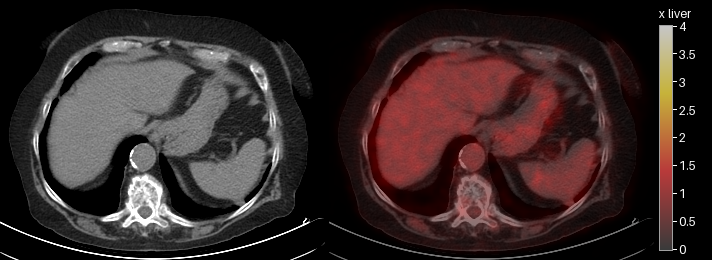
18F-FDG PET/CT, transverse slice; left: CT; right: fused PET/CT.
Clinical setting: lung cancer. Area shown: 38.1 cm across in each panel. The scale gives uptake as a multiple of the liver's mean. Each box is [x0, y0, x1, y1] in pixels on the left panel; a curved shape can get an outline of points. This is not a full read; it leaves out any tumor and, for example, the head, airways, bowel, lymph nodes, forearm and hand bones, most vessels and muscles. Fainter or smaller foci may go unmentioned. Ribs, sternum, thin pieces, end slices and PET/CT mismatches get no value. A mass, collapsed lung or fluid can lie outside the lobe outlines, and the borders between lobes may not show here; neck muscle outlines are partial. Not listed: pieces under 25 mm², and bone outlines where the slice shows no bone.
Level of the lung bases and upper abdomen.
Liver, [49, 60, 194, 182], here 0.9 times the whole liver's mean. Lower lobe of the left lung: outline 160,155 171,169 177,188 192,203 210,209 236,207 231,211 207,217 187,216 179,212 172,203 171,191 164,180 and [246, 185, 260, 200] and [263, 167, 269, 181]. Lower lobe of the right lung outline 49,113 43,141 45,166 49,176 71,192 100,189 112,176 122,146 131,137 139,136 144,139 133,145 127,155 118,187 118,202 113,211 104,214 81,211 66,202 49,185 42,168 39,149 39,139 and [50, 99, 56, 111]: about 0.3 x liver. Middle lobe of the right lung: outline 91,53 94,53 97,57 93,62 87,63 67,88 62,91 64,80 72,69. The spleen is at [190, 139, 264, 199], about 0.7 x liver. Stomach with its contents, [158, 80, 227, 156], about 0.8 x liver. Aorta, [130, 144, 155, 170], about 0.8 x liver. The IVC is at [122, 121, 140, 132]. Left paraspinal muscles, [149, 226, 189, 236], about 0.2 x liver. The right paraspinal muscles are at [85, 223, 139, 236], about 0.2 x liver. The vertebra is at [123, 175, 167, 226], about 0.4 x liver. Right ribs: [62, 62, 72, 77] and [43, 98, 50, 116] and [34, 128, 38, 155] and [41, 178, 65, 206] and [102, 207, 128, 221]. Left ribs at [253, 69, 266, 91] and [270, 112, 275, 127] and [272, 147, 278, 169] and [228, 196, 256, 218] and outline 162,204 168,208 172,215 191,222 191,225 184,225 174,221 166,215 160,214 159,209.